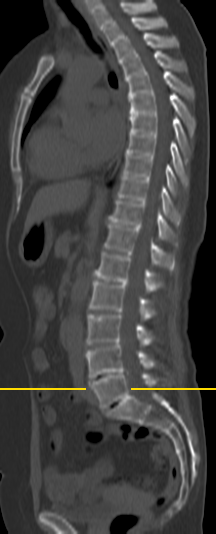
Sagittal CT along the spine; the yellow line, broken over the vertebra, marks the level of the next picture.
The line runs through the body of L5.
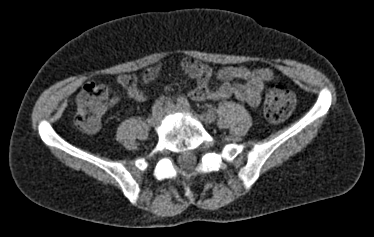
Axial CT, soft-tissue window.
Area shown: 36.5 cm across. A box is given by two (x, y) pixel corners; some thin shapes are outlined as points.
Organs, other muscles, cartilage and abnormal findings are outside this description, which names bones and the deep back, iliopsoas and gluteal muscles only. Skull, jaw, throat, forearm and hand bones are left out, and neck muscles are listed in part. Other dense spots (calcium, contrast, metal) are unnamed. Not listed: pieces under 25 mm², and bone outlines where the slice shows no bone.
| Structure | Location |
|---|---|
| L5 vertebra | (152, 114)-(211, 153) and (159, 163)-(175, 178) and (203, 162)-(218, 172) |
| left ilium | outline (325, 86) (330, 91) (327, 110) (274, 148) (259, 168) (258, 178) (246, 188) (239, 173) (248, 162) (249, 152) (254, 146) (270, 142) (299, 122) (316, 104) |
| right ilium | outline (42, 120) (47, 120) (65, 142) (80, 151) (106, 162) (121, 163) (138, 185) (135, 204) (129, 201) (120, 183) (104, 168) (46, 144) (39, 133) |
| sacrum | (209, 145)-(242, 162) and (136, 159)-(147, 170) |
| left deep back muscles | (199, 176)-(239, 207) |
| right deep back muscles | (142, 180)-(185, 215) |
| left gluteus medius | outline (317, 119) (322, 120) (322, 127) (310, 144) (282, 164) (270, 170) (263, 168) (280, 145) |
| right gluteus medius | outline (51, 148) (98, 166) (110, 174) (116, 184) (108, 184) (62, 164) (51, 155) |
| left psoas | (216, 103)-(250, 135) |
| right psoas | (117, 119)-(147, 147) |